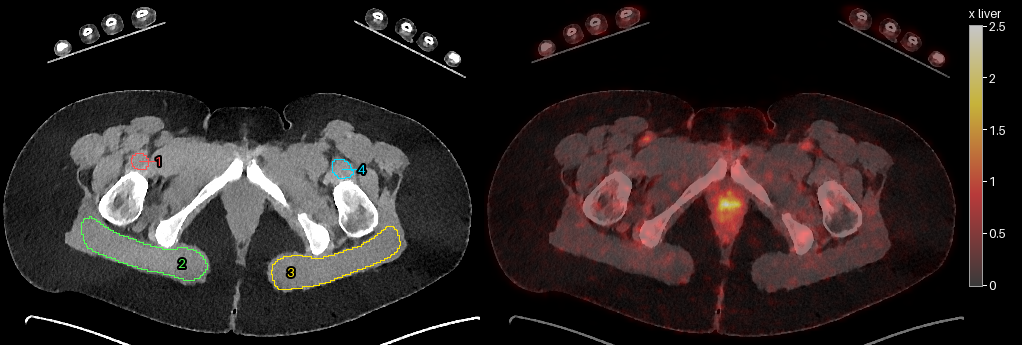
FDG PET/CT, axial view; CT on the left, PET fused with CT on the right.
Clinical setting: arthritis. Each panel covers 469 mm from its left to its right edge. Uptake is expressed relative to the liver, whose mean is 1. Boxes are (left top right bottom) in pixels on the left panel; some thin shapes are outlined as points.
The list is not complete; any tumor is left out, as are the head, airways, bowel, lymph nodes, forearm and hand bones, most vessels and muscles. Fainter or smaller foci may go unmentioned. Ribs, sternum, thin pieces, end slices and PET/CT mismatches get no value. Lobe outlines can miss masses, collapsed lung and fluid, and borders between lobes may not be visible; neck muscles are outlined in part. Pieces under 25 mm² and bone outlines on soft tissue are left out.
The slice passes through the pelvis.
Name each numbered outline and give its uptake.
1: right iliopsoas, mean uptake 0.3 times the liver's
2: right gluteus maximus, mean uptake 0.2 times the liver's
3: left gluteus maximus, mean uptake 0.2 times the liver's
4: left iliopsoas, mean uptake 0.2 times the liver's
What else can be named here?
Left ischium and pubic bone: outline 252,160 261,173 283,192 296,211 326,229 329,242 321,253 312,253 298,221 249,176 247,168; mean uptake 0.5 times the liver's
Right ischium and pubic bone: outline 233,160 240,161 240,173 226,180 189,212 172,245 161,245 155,234 159,223 182,211 207,183 225,174; mean uptake 0.5 times the liver's
Left femur: (333 180 378 236); mean uptake 0.3 times the liver's
Right femur: (100 171 148 223); mean uptake 0.4 times the liver's
There is increased uptake outside the named organs at (237 201 251 206) (peak above 2.5 times the liver's mean, the top of the scale).